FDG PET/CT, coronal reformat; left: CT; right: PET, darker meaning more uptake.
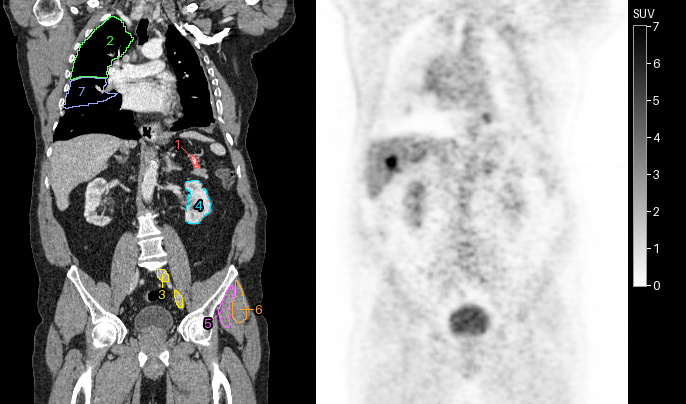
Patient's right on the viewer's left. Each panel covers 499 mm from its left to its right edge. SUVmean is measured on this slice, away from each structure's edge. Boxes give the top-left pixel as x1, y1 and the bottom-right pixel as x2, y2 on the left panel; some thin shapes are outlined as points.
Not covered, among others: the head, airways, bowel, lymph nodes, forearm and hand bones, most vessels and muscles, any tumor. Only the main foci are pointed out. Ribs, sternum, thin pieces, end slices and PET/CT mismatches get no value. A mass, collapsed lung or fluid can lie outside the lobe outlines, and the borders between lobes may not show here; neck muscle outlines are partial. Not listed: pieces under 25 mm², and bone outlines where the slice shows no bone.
The plane lies in the middle of the trunk.
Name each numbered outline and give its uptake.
1: portal and splenic vein
2: right upper lobe, SUVmean 0.5
3: left iliac vein, SUVmean 1.7
4: left kidney, SUVmean 1.7
5: left gluteus minimus, SUVmean 1.0
6: left gluteus medius, SUVmean 0.9
7: right middle lobe, SUVmean 0.7
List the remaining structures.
Left adrenal gland: x1=165 y1=154 x2=180 y2=172
Right adrenal gland: x1=115 y1=155 x2=126 y2=163
Urinary bladder: x1=134 y1=305 x2=171 y2=330; peak SUV 5.6 in this picture
Right kidney: x1=83 y1=177 x2=109 y2=225; SUVmean 2.0
Liver: x1=51 y1=134 x2=121 y2=209 and x1=127 y1=141 x2=135 y2=146; SUVmean 2.5 away from the focus
Left lower lobe: x1=171 y1=106 x2=212 y2=130; SUVmean 0.6
Right lower lobe: x1=53 y1=94 x2=137 y2=139; SUVmean 0.3
Left upper lobe: x1=165 y1=26 x2=210 y2=109; SUVmean 0.6
Pancreas: x1=193 y1=168 x2=207 y2=178
Spleen: x1=180 y1=131 x2=213 y2=141 and x1=210 y1=143 x2=225 y2=154
Stomach: x1=160 y1=139 x2=165 y2=143
Left thyroid lobe: x1=153 y1=3 x2=159 y2=17
Right thyroid lobe: x1=132 y1=7 x2=138 y2=14
Left atrium: x1=124 y1=79 x2=168 y2=111; SUVmean 2.1
Aorta: x1=141 y1=160 x2=156 y2=201 and x1=141 y1=41 x2=161 y2=56; SUVmean 2.2
Right iliac vein: x1=129 y1=270 x2=138 y2=292
Inferior vena cava: x1=121 y1=142 x2=128 y2=148
Pulmonary artery: x1=113 y1=59 x2=163 y2=81; SUVmean 2.2
Right gluteus medius: x1=54 y1=286 x2=71 y2=326; SUVmean 1.0
Right gluteus minimus: x1=69 y1=282 x2=84 y2=321; SUVmean 1.1
Left iliopsoas: outline 165,225 170,227 182,245 187,258 189,277 192,284 199,280 205,280 224,265 227,267 223,281 196,309 188,309 186,307 185,300 177,290 171,277 168,254 164,244 and x1=216 y1=335 x2=219 y2=341 and x1=211 y1=357 x2=213 y2=360; SUVmean 1.0
Right iliopsoas: x1=80 y1=234 x2=135 y2=312 and x1=92 y1=357 x2=95 y2=365; SUVmean 0.9
Left ilium and acetabulum: outline 230,265 236,270 236,274 229,282 219,302 213,308 212,319 195,322 189,330 189,339 186,341 179,333 178,327 180,323 188,313 201,307 218,289 227,276; SUVmean 1.2
Left pubic bone: x1=159 y1=350 x2=168 y2=365
Right ilium and acetabulum: outline 71,265 75,265 79,281 90,296 104,310 114,314 123,323 126,335 120,342 117,342 118,337 109,326 96,324 92,321 90,308 85,304 74,282 66,275; SUVmean 1.3
Right pubic bone: x1=138 y1=352 x2=146 y2=365
Left clavicle: x1=186 y1=3 x2=196 y2=11
Right clavicle: x1=88 y1=0 x2=98 y2=7
Left femur: x1=212 y1=362 x2=231 y2=403 and x1=189 y1=320 x2=211 y2=346; SUVmean 0.8
Right femur: x1=71 y1=365 x2=90 y2=403 and x1=92 y1=323 x2=115 y2=347; SUVmean 0.8
Left humerus: x1=245 y1=0 x2=258 y2=4
Right humerus: x1=33 y1=0 x2=62 y2=26; SUVmean 0.9
Right scapula: x1=71 y1=6 x2=76 y2=13
Vertebrae (parts of three levels): x1=136 y1=214 x2=159 y2=236 and x1=138 y1=237 x2=165 y2=258 and x1=141 y1=261 x2=166 y2=269; SUVmean 2.4
Right ribs: x1=100 y1=14 x2=109 y2=20 and x1=85 y1=29 x2=91 y2=35 and x1=74 y1=42 x2=79 y2=49 and x1=69 y1=54 x2=74 y2=61 and x1=65 y1=70 x2=69 y2=77 and x1=63 y1=84 x2=68 y2=90 and x1=59 y1=98 x2=62 y2=108 and x1=52 y1=121 x2=57 y2=129 and x1=47 y1=147 x2=50 y2=155 and x1=45 y1=177 x2=47 y2=185
Left ribs: x1=175 y1=24 x2=184 y2=34 and x1=194 y1=42 x2=199 y2=47 and x1=204 y1=56 x2=208 y2=62 and x1=208 y1=68 x2=213 y2=75 and x1=212 y1=78 x2=217 y2=84 and x1=214 y1=87 x2=219 y2=95 and x1=216 y1=100 x2=221 y2=113 and x1=218 y1=117 x2=223 y2=122 and x1=226 y1=132 x2=231 y2=143 and x1=237 y1=165 x2=240 y2=176
A focus of increased uptake lies in the liver, at x1=68 y1=154 x2=81 y2=171; peak above SUV 7, the top of the scale. There is a focus of increased uptake in the chest, right of the midline, next to the left atrium (peak SUV 3.8 in this picture), at x1=111 y1=85 x2=123 y2=92.